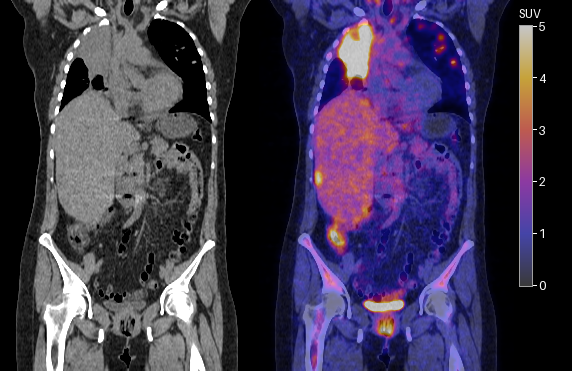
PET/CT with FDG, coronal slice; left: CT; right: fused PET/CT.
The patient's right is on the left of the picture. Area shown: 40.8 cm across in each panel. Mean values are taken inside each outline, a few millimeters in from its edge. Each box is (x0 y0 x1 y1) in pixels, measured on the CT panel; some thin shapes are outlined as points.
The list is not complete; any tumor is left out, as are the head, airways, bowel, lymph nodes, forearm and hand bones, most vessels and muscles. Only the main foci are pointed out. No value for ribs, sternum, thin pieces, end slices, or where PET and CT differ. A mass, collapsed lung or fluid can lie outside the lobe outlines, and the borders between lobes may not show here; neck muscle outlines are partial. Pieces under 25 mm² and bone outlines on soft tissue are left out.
The plane lies in the middle of the trunk.
[{"structure": "urinary bladder", "location": "(132 302 144 308)"}, {"structure": "liver", "location": "(54 90 139 224)", "uptake": "SUVmean 2.4"}, {"structure": "left lower lobe", "location": "(170 90 210 121)", "uptake": "SUVmean 0.4, well below the liver"}, {"structure": "right lower lobe", "location": "outline 63,92 65,92 66,94 75,94 76,92 81,93 70,98 65,104 62,105 61,108"}, {"structure": "right middle lobe", "location": "(65 69 102 93)", "uptake": "SUVmean 1.0, below the liver"}, {"structure": "left upper lobe", "location": "(147 21 205 98)", "uptake": "SUVmean 0.8, well below the liver"}, {"structure": "right upper lobe", "location": "(68 60 83 74)"}, {"structure": "pancreas", "location": "(126 148 142 173) and (152 137 167 155)", "uptake": "SUVmean 1.9, below the liver"}, {"structure": "stomach", "location": "(157 114 196 138)", "uptake": "SUVmean 0.6, well below the liver"}, {"structure": "left thyroid lobe", "location": "(134 0 137 3)"}, {"structure": "myocardium", "location": "outline 159,69 167,69 177,75 182,84 182,95 172,108 150,111 143,106 141,94 148,103 158,107 172,101 178,89 176,82 166,74 151,76 154,71", "uptake": "SUVmean 1.1, below the liver"}, {"structure": "right atrium", "location": "(109 75 138 108)", "uptake": "SUVmean 1.3, below the liver"}, {"structure": "left ventricle", "location": "(140 75 177 106)", "uptake": "SUVmean 1.0, below the liver"}, {"structure": "right ventricle", "location": "(143 107 147 111)"}, {"structure": "aorta", "location": "(121 34 140 51) and (121 60 141 83) and (133 202 141 216)", "uptake": "SUVmean 1.5, below the liver"}, {"structure": "left iliac artery", "location": "(159 266 162 269)"}, {"structure": "right common iliac artery", "location": "(122 215 134 228)"}, {"structure": "right iliac artery", "location": "(96 260 101 265)"}, {"structure": "left iliac vein", "location": "(159 270 162 278)"}, {"structure": "right iliac vein", "location": "(94 266 98 273)"}, {"structure": "inferior vena cava", "location": "(115 103 126 121)", "uptake": "SUVmean 2.0, below the liver"}, {"structure": "portal and splenic vein", "location": "(150 148 152 153)"}, {"structure": "pulmonary artery", "location": "(127 47 148 63)", "uptake": "SUVmean 1.4, below the liver"}, {"structure": "left gluteus medius", "location": "(204 255 215 289)", "uptake": "SUVmean 0.8"}, {"structure": "right gluteus medius", "location": "(34 253 48 304)", "uptake": "SUVmean 0.9"}, {"structure": "left gluteus minimus", "location": "(193 257 206 297)", "uptake": "SUVmean 0.8"}, {"structure": "right gluteus minimus", "location": "(48 253 60 299)", "uptake": "SUVmean 0.8"}, {"structure": "left iliopsoas", "location": "outline 197,249 199,249 199,252 188,267 173,282 165,282 162,276 164,264 170,262 173,266 177,266 180,262 189,259 and (186 324 191 333)", "uptake": "SUVmean 0.8"}, {"structure": "right iliopsoas", "location": "(59 253 94 280)", "uptake": "SUVmean 0.9"}, {"structure": "left ilium and acetabulum", "location": "outline 207,240 211,240 213,244 200,257 193,273 189,277 187,291 176,291 168,299 167,297 162,304 162,312 160,314 162,307 160,306 159,298 163,290 186,271 197,258", "uptake": "SUVmean 1.6"}, {"structure": "left inferior pubic (ischiopubic) ramus", "location": "(145 326 151 340)"}, {"structure": "right ilium and acetabulum", "location": "outline 44,232 50,236 50,243 62,261 78,277 87,290 90,298 90,318 87,307 84,306 81,300 74,295 66,295 63,291 65,283 63,282 58,262 48,247 39,243 39,238", "uptake": "SUVmean 1.6"}, {"structure": "right inferior pubic (ischiopubic) ramus", "location": "(98 328 103 342)"}, {"structure": "left clavicle", "location": "(156 0 166 10)"}, {"structure": "right clavicle", "location": "(95 7 105 18)"}, {"structure": "left femur", "location": "(165 292 192 323) and (190 341 204 370)", "uptake": "SUVmean 0.6"}, {"structure": "right femur", "location": "(44 294 84 370)", "uptake": "SUVmean 1.1"}, {"structure": "right ribs", "location": "(99 21 108 25) and (84 28 89 35) and (74 41 79 48) and (68 52 71 61) and (65 66 67 72) and (61 81 65 87) and (58 94 61 100) and (54 107 58 113) and (51 124 53 132) and (49 150 53 158)"}, {"structure": "left ribs", "location": "(154 15 164 20) and (176 22 183 27) and (190 34 194 40) and (197 49 202 55) and (203 66 205 72) and (206 82 209 89) and (207 97 210 104) and (210 114 213 121) and (212 135 215 141) and (211 163 213 168)"}]
On PET there is increased uptake at (105 300 144 310), in or next to the urinary bladder (peak above SUV 5, the top of the scale).
Increased uptake in the chest, right of the midline, next to the right middle lobe covers (78 24 114 80) (peak above SUV 5, the top of the scale).
Further areas of uptake in the abdomen or pelvis: (70 230 83 244), (120 324 132 334) and (57 172 61 183); highest among them: peak above SUV 5, the top of the scale.